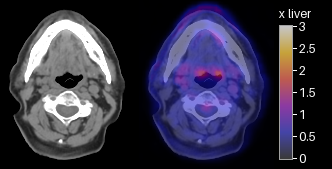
18F-FDG PET/CT, axial view; CT on the left, PET fused with CT on the right.
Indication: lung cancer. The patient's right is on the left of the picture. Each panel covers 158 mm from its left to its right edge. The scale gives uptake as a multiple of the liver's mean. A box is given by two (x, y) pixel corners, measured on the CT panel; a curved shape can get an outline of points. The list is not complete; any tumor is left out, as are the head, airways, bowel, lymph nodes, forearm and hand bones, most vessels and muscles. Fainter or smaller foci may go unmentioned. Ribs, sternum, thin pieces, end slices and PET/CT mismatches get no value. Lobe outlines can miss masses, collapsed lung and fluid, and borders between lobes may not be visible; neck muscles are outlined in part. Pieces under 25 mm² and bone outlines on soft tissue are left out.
Level of the middle cervical spine.
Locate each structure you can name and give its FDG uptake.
Cervical vertebra: (43, 91)-(91, 125); mean uptake 0.6 times the liver's
A focus of increased uptake lies at the level of the middle of the neck, left of the midline, in front of the spine, at (76, 71)-(82, 76); peak uptake 1.7 times the liver's mean. Focal uptake at the level of the middle of the neck, near the midline, in front of the spine, at (59, 71)-(66, 75): peak uptake 1.6 times the liver's mean.